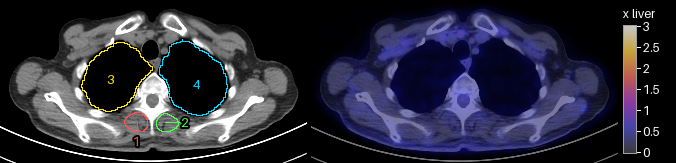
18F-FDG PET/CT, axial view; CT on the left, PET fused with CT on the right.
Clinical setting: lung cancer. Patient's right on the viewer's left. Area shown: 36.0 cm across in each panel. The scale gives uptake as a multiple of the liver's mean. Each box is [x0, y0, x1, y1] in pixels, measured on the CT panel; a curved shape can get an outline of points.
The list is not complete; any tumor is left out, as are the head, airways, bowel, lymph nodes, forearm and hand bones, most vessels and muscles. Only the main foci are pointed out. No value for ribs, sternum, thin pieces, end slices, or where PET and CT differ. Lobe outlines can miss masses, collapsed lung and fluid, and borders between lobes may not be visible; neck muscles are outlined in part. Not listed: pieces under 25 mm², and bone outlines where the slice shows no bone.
The slice passes through the chest.
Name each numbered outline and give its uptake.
1: right deep back muscles, mean uptake 0.3 times the liver's
2: left deep back muscles, mean uptake 0.3 times the liver's
3: right upper lobe, mean uptake 0.2 times the liver's
4: left upper lobe, mean uptake 0.2 times the liver's
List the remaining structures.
Left clavicle: [163, 16, 187, 34]; mean uptake 0.4 times the liver's
Right clavicle: [115, 18, 139, 35]
Left scapula: outline 251,96 261,97 262,100 250,105 236,119 226,139 220,139 225,130 221,123 216,122 203,129 196,129 210,120 239,112
Right scapula: outline 53,91 71,112 93,117 110,125 113,130 100,123 87,123 84,129 88,138 84,140 71,118 55,102 45,97 46,93
Vertebrae (parts of two levels): [142, 73, 165, 89] and outline 151,89 161,91 162,100 170,108 153,120 152,133 148,116 141,110 128,109 140,100 144,90
Right ribs: [108, 37, 113, 46] and [77, 63, 85, 78] and [76, 88, 82, 99] and [135, 90, 139, 98] and [90, 110, 106, 116]
Left ribs: [193, 39, 207, 49] and [225, 65, 233, 79] and [228, 87, 234, 98] and [165, 91, 168, 100] and [210, 110, 222, 117]